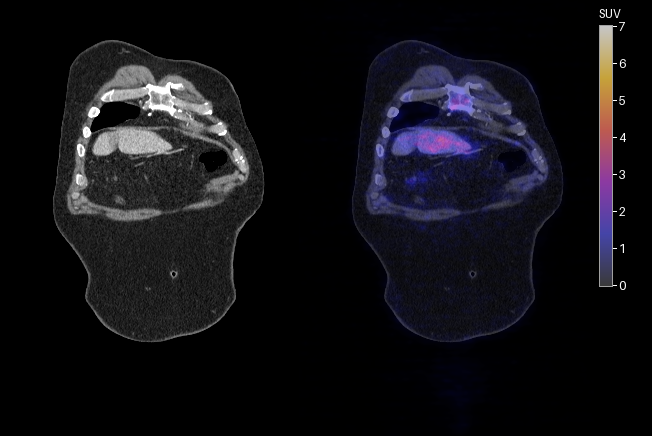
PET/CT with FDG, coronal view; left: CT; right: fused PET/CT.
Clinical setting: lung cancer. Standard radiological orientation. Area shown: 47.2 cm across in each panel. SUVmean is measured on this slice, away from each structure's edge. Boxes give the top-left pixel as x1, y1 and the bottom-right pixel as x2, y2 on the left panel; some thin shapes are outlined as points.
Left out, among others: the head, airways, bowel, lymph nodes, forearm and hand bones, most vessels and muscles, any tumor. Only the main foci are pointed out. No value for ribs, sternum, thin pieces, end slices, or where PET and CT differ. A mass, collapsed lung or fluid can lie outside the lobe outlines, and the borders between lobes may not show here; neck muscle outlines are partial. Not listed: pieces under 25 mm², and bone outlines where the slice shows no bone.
The plane lies in the front part of the trunk.
The liver is at x1=92 y1=127 x2=171 y2=155, SUVmean 2.0. Right middle lobe x1=91 y1=103 x2=138 y2=130: SUVmean 0.2. Sternum: x1=147 y1=83 x2=173 y2=114. Right ribs at x1=100 y1=89 x2=113 y2=100 and x1=88 y1=106 x2=97 y2=117 and x1=82 y1=127 x2=89 y2=136 and x1=77 y1=144 x2=83 y2=155 and x1=76 y1=174 x2=81 y2=183.